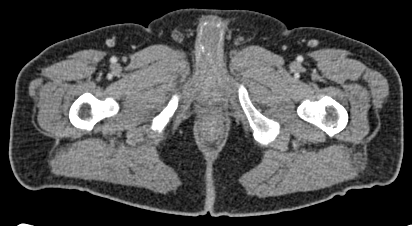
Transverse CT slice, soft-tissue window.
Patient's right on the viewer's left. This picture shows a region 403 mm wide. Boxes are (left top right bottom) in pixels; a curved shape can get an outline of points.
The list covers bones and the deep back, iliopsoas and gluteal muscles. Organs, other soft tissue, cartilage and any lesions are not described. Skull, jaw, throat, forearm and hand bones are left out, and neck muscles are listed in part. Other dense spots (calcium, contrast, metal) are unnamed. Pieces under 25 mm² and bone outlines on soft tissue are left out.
Pelvis.
Left inferior pubic (ischiopubic) ramus and ischium: outline 240,84 245,87 251,105 279,126 273,140 263,143 255,139 254,129 238,97. Right inferior pubic (ischiopubic) ramus and ischium: (152 95 177 131). Left femur: (298 96 347 135). The right femur is at (69 92 118 130). Left gluteus maximus at (244 147 360 194). Right gluteus maximus at (57 141 176 189).